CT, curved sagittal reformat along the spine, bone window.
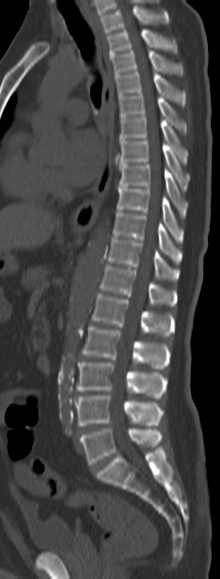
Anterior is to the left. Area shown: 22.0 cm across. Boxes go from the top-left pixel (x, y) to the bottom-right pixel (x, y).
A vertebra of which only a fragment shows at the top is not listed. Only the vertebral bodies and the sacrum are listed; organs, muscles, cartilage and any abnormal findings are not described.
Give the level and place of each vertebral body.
Vertebral bodies, top to bottom:
C7: (97, 0) to (113, 11) (cut by the top edge)
T1: (102, 14) to (122, 30)
T2: (109, 33) to (128, 50)
T3: (113, 54) to (135, 71)
T4: (116, 75) to (139, 92)
T5: (119, 96) to (142, 113)
T6: (120, 120) to (145, 137)
T7: (122, 141) to (149, 161)
T8: (122, 166) to (150, 185)
T9: (119, 189) to (149, 211)
T10: (114, 215) to (145, 236)
T11: (109, 240) to (141, 263)
T12: (103, 267) to (135, 292)
L1: (94, 296) to (127, 323)
L2: (84, 327) to (119, 356)
L3: (80, 363) to (112, 389)
L4: (76, 396) to (109, 424)
L5: (81, 429) to (114, 461)
Sacrum and coccyx: (97, 450) to (188, 566)